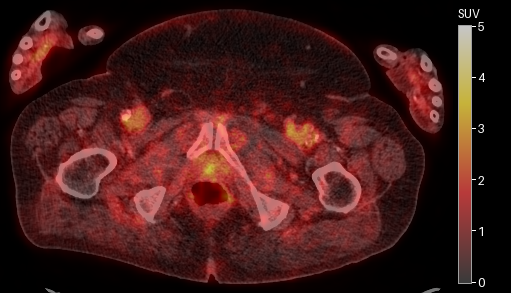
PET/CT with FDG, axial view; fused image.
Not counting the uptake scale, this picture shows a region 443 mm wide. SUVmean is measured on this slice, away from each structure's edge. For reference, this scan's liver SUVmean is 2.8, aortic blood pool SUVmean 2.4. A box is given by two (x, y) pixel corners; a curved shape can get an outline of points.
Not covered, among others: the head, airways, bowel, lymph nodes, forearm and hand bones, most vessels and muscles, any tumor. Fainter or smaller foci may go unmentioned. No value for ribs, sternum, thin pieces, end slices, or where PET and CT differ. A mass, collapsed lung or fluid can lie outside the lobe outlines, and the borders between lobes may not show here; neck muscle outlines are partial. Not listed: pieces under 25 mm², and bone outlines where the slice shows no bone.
Pelvic level.
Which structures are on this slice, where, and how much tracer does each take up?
[{"structure": "right femoral artery", "location": "(122, 109)-(129, 119)"}, {"structure": "right femoral vein", "location": "(133, 109)-(147, 122)"}, {"structure": "left gluteus maximus", "location": "(228, 217)-(374, 267)", "uptake": "SUVmean 0.7"}, {"structure": "right gluteus maximus", "location": "(42, 199)-(184, 256)", "uptake": "SUVmean 0.8"}, {"structure": "left iliopsoas", "location": "(319, 146)-(337, 162)", "uptake": "SUVmean 1.0"}, {"structure": "right iliopsoas", "location": "(93, 122)-(112, 142)", "uptake": "SUVmean 1.0"}, {"structure": "left ischium and pubic bone", "location": "outline (219, 123) (226, 126) (230, 148) (254, 187) (270, 199) (286, 203) (286, 216) (275, 227) (265, 230) (259, 224) (258, 206) (247, 186) (215, 147)", "uptake": "SUVmean 1.3"}, {"structure": "right ischium", "location": "(134, 186)-(164, 222)", "uptake": "SUVmean 1.1"}, {"structure": "right pubic body", "location": "(187, 122)-(212, 161)", "uptake": "SUVmean 1.8"}, {"structure": "left femur", "location": "(312, 162)-(360, 212)", "uptake": "SUVmean 0.8"}, {"structure": "right femur", "location": "(56, 147)-(116, 198)", "uptake": "SUVmean 0.7"}]